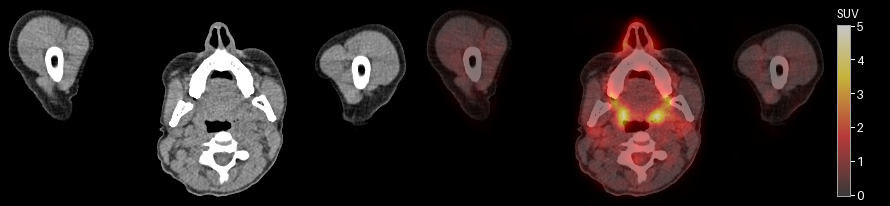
FDG PET/CT, axial slice; left: CT; right: fused PET/CT.
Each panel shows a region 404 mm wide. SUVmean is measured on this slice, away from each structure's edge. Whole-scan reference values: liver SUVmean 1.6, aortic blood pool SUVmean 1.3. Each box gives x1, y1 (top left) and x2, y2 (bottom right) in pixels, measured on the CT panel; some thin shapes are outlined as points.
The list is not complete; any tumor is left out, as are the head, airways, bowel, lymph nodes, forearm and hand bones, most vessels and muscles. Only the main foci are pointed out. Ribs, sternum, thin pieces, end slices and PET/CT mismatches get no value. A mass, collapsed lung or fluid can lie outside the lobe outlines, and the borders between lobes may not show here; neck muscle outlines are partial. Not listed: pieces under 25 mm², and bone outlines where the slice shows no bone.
Level of the upper cervical spine.
Outlined structures:
Left humerus: x1=352 y1=55 x2=369 y2=88; SUVmean about 0.3
Right humerus: x1=46 y1=46 x2=62 y2=81; SUVmean about 0.3
Cervical vertebrae (parts of two levels): x1=215 y1=132 x2=230 y2=140 and outline 212,138 220,147 228,147 232,141 236,141 234,151 223,149 211,155 217,166 230,164 237,152 248,155 247,159 234,158 234,165 227,170 224,182 220,182 220,173 216,169 200,162 203,152 211,148 205,143
Focal uptake at the level of the upper neck, right of the midline, in front of the spine, at x1=193 y1=93 x2=211 y2=125: peak SUV 4.5 in this picture. A focus of increased uptake lies at the level of the upper neck, left of the midline, in front of the spine, at x1=229 y1=95 x2=253 y2=122; peak SUV 4.5 in this picture.